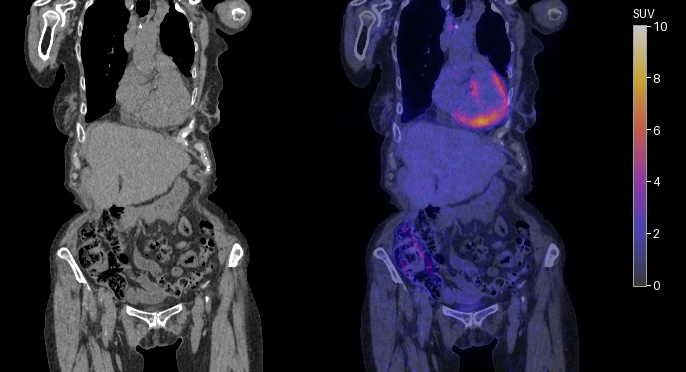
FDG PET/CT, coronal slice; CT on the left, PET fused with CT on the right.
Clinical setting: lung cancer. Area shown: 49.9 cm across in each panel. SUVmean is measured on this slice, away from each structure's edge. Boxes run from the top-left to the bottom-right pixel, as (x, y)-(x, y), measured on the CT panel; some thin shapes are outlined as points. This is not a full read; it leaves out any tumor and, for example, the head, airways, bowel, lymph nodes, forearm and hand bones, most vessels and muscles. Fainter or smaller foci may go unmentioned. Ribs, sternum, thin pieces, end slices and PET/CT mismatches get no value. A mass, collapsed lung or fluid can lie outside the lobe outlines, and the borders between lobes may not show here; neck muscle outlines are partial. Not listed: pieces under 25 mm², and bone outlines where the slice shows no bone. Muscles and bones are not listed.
The plane lies in the front part of the trunk.
[{"structure": "bladder", "location": "(147, 306)-(155, 310)"}, {"structure": "liver", "location": "(85, 123)-(189, 207)", "uptake": "mean SUV 1.9"}, {"structure": "middle lobe of the right lung", "location": "(85, 72)-(121, 117)", "uptake": "mean SUV 0.6, well below the liver"}, {"structure": "upper lobe of the left lung", "location": "(160, 5)-(193, 75)", "uptake": "mean SUV 0.5, well below the liver"}, {"structure": "upper lobe of the right lung", "location": "(80, 0)-(128, 77)", "uptake": "mean SUV 0.4, well below the liver"}, {"structure": "stomach with its contents", "location": "(155, 176)-(187, 210)", "uptake": "mean SUV 1.4, below the liver"}, {"structure": "right atrium", "location": "(116, 66)-(145, 111)", "uptake": "mean SUV 1.8, similar to the liver"}, {"structure": "right ventricle", "location": "(136, 65)-(185, 124)", "uptake": "mean SUV 2.9, above the liver"}, {"structure": "aorta", "location": "(133, 25)-(157, 73)", "uptake": "mean SUV 1.6, below the liver"}, {"structure": "left external iliac or femoral artery", "location": "(205, 293)-(210, 311)"}, {"structure": "right femoral artery", "location": "(101, 314)-(106, 324)"}, {"structure": "right external iliac or femoral artery", "location": "(98, 287)-(103, 293) and (99, 296)-(103, 301)"}, {"structure": "left external iliac or femoral vein", "location": "(192, 294)-(203, 315)", "uptake": "mean SUV 1.1, below the liver"}, {"structure": "right external iliac or femoral vein", "location": "(104, 291)-(114, 320)", "uptake": "mean SUV 1.4, below the liver"}, {"structure": "pulmonary artery", "location": "(155, 52)-(172, 66)", "uptake": "mean SUV 1.5, below the liver"}]
There is a focus of increased uptake in the chest, near the midline, next to the aorta (SUV up to 3.2 here), at (132, 20)-(137, 30).